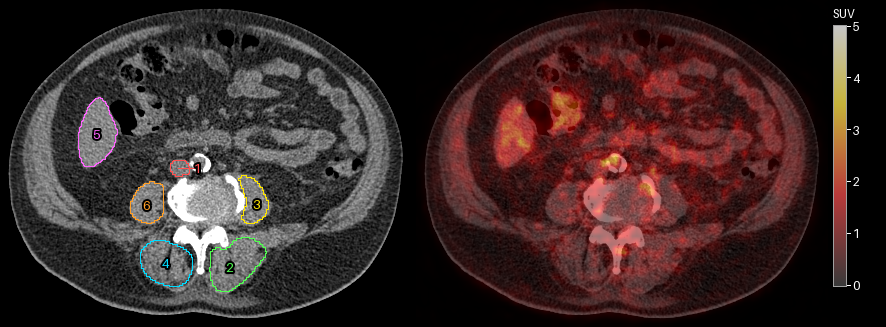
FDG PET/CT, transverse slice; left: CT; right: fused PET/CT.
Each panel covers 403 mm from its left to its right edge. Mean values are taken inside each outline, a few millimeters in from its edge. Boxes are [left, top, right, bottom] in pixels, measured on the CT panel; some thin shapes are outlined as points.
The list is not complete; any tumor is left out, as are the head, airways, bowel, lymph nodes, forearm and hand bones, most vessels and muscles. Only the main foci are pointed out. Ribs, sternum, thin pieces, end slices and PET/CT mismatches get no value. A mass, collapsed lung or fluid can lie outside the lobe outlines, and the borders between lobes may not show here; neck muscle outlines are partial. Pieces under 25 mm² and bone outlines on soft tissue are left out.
Abdomen.
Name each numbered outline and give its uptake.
1: inferior vena cava, SUVmean about 1.2
2: left deep back muscles, SUVmean about 0.8
3: left psoas, SUVmean about 0.7
4: right deep back muscles, SUVmean about 0.6
5: liver, SUVmean about 1.9
6: right psoas, SUVmean about 0.8
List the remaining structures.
Vertebrae (parts of two levels): [167, 180, 196, 221] and [236, 186, 243, 210] and [173, 226, 184, 242] and [214, 226, 227, 245] and outline 185,231 192,232 197,240 212,231 218,239 218,242 210,242 204,248 203,270 200,273 197,271 196,251 189,242 182,242; SUVmean about 1.2